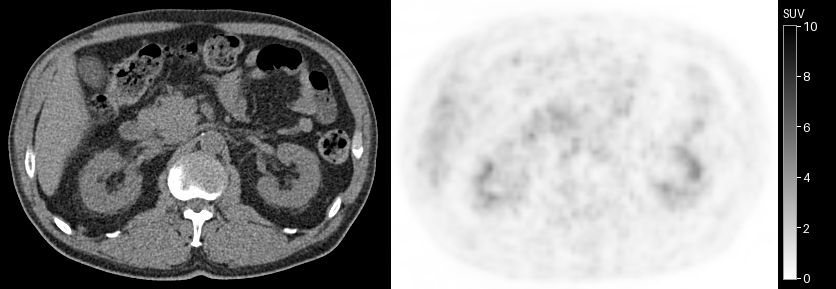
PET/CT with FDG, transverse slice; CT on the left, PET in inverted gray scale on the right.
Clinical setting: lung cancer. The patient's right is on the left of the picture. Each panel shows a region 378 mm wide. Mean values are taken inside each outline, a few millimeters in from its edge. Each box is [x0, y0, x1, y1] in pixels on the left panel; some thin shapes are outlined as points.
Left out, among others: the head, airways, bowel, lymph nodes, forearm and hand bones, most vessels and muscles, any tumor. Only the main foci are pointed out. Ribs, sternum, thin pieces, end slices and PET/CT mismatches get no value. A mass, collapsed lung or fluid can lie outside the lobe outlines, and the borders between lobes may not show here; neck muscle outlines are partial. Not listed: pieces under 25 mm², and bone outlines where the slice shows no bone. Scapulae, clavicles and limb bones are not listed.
Abdomen.
Outlined structures:
- Gallbladder: [79, 58, 102, 86]; mean SUV 0.8
- Left kidney: [257, 143, 319, 206]; mean SUV 2.3
- Right kidney: [79, 149, 141, 212]; mean SUV 2.4
- Liver: [36, 58, 89, 194]; mean SUV 1.8
- Pancreas: [150, 92, 195, 134]; mean SUV 2.2
- Aorta: [199, 130, 224, 152]; mean SUV 1.4
- IVC: [163, 129, 187, 143]; mean SUV 1.7
- Left paraspinal muscles: [205, 217, 284, 262]; mean SUV 0.6
- Right paraspinal muscles: [105, 220, 190, 265]; mean SUV 0.7
- Left psoas muscle: [225, 170, 238, 203]
- Right psoas muscle: [159, 180, 172, 208]
- Vertebra: outline 171,169 181,170 179,189 182,192 198,189 208,195 216,193 216,196 213,199 198,196 179,199 174,196 168,185 and outline 185,210 192,210 196,213 207,210 212,213 212,216 201,224 198,246 191,243 194,239 194,224 183,214
- Right ribs: [25, 149, 33, 176] and [54, 217, 69, 233] and [106, 232, 118, 236]
- Left ribs: [353, 136, 366, 158] and [330, 197, 339, 216] and [285, 229, 296, 233]
On PET there is increased uptake at [302, 163, 307, 176], in or next to the left kidney (SUV up to 4.4 here).